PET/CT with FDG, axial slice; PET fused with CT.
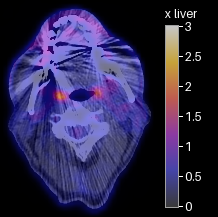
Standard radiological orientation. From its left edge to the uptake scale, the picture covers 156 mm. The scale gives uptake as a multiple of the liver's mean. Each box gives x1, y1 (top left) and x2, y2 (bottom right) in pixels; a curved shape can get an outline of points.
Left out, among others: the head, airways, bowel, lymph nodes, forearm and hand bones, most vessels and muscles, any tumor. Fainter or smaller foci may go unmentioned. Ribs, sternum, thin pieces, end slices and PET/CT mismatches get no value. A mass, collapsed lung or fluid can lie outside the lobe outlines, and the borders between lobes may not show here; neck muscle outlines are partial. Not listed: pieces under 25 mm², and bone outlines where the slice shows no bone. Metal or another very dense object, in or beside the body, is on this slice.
Level of the upper cervical spine.
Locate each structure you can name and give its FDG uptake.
Cervical vertebrae (parts of two levels): x1=52 y1=104 x2=107 y2=143 and outline 106,128 107,132 91,145 87,157 84,160 78,157 69,141 75,145 84,144 94,130 105,130
A focus of increased uptake lies at the level of the upper neck, right of the midline, in front of the spine, at x1=54 y1=91 x2=66 y2=99; up to 2.1 x liver. Focal uptake at the level of the upper neck, left of the midline, in front of the spine, at x1=94 y1=89 x2=101 y2=96: up to 1.7 x liver.